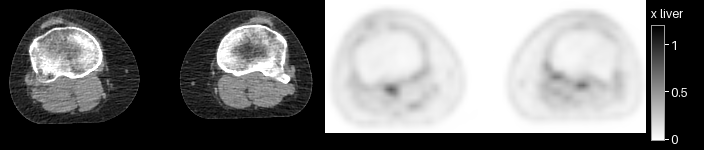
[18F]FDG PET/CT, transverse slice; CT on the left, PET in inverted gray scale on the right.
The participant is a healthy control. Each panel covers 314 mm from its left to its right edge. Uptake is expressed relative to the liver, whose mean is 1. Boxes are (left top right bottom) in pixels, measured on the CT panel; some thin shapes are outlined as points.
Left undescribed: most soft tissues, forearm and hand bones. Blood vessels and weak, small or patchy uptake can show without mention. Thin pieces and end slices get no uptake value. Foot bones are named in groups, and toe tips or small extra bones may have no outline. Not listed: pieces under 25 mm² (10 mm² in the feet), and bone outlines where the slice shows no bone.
Level of the knees.
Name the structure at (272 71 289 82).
Left fibula.
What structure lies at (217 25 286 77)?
Left tibia, mean uptake 0.1 times the liver's.
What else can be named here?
Right tibia: (30 27 101 82); mean uptake 0.1 times the liver's